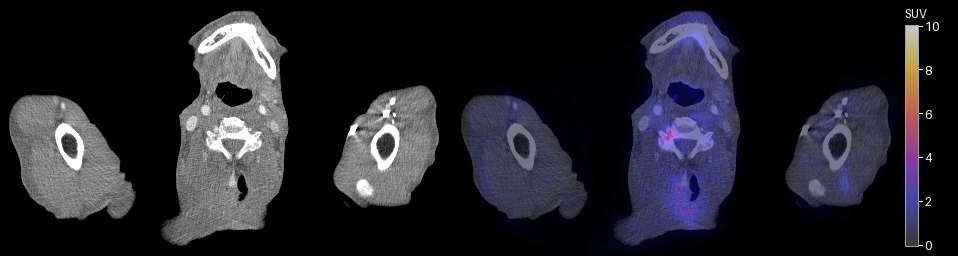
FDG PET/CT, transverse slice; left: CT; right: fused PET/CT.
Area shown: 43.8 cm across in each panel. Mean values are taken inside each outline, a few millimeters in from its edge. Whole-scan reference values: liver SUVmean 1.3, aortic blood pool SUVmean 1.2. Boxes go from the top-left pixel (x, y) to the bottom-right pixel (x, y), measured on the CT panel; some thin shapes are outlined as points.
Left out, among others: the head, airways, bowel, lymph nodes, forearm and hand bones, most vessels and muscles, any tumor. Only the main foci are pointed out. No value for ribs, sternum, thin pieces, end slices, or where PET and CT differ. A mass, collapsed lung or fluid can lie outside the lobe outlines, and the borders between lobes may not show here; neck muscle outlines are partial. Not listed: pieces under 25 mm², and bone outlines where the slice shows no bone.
Level of the middle cervical spine.
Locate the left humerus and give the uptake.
At (370, 123) to (398, 172); SUVmean about 0.4.
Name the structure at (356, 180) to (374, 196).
Left scapula.
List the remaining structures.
Right humerus: (55, 123) to (83, 170); SUVmean about 0.3
Cervical vertebrae (parts of two levels): (223, 117) to (242, 126) and (206, 127) to (261, 158); SUVmean about 2.3
Right deep back muscles (part): (209, 174) to (215, 180)
There is a focus of increased uptake at the level of the middle of the neck, near the midline, behind the spine (peak SUV 3.0 in this picture), at (223, 182) to (230, 194). There is a focus of increased uptake at the level of the middle of the neck, near the midline, behind the spine (peak SUV 2.8 in this picture), at (230, 205) to (240, 218).